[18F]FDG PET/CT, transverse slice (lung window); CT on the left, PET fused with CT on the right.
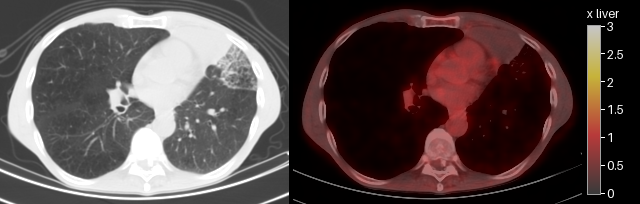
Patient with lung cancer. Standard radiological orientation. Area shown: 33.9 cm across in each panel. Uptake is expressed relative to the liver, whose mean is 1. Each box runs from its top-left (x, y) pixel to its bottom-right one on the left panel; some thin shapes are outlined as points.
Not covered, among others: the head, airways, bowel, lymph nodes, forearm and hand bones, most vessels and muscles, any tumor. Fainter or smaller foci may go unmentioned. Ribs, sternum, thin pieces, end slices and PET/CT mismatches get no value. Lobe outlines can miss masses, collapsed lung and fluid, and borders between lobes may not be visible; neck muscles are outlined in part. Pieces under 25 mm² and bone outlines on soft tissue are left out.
Thoracic level.
| Structure | Location | Uptake |
|---|---|---|
| left lower lobe | (163, 89) to (256, 173) | mean uptake 0.2 times the liver's |
| right lower lobe | (36, 98) to (154, 178) | mean uptake 0.1 times the liver's |
| right middle lobe | (75, 64) to (135, 103) | - |
| left upper lobe | (193, 56) to (256, 90) and (237, 51) to (243, 59) | - |
| right upper lobe | (32, 23) to (169, 124) | mean uptake 0.1 times the liver's |
| left atrium | (139, 82) to (181, 105) | mean uptake 0.8 times the liver's |
| right ventricle | (163, 42) to (190, 68) | mean uptake 0.7 times the liver's |
| aorta | (143, 59) to (169, 81) and (154, 113) to (174, 136) | mean uptake 0.8 times the liver's |
| left deep back muscles | (151, 178) to (187, 189) | - |
| right deep back muscles | (109, 177) to (142, 190) | mean uptake 0.5 times the liver's |
| sternum | (128, 16) to (165, 26) | - |
| vertebrae (parts of three levels) | (135, 129) to (156, 138) and (132, 137) to (161, 160) and (129, 167) to (163, 180) and (145, 183) to (149, 190) | - |
| right ribs | (43, 32) to (59, 45) and (27, 69) to (33, 86) and (26, 102) to (32, 121) and (35, 132) to (42, 152) and (127, 158) to (130, 164) and (61, 172) to (92, 184) | - |
| left ribs | (229, 36) to (246, 49) and (252, 63) to (262, 78) and (257, 89) to (263, 106) and (249, 118) to (257, 138) and (162, 158) to (165, 164) and (199, 162) to (230, 178) | - |